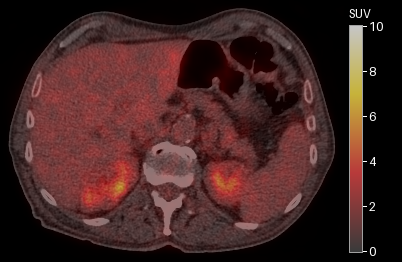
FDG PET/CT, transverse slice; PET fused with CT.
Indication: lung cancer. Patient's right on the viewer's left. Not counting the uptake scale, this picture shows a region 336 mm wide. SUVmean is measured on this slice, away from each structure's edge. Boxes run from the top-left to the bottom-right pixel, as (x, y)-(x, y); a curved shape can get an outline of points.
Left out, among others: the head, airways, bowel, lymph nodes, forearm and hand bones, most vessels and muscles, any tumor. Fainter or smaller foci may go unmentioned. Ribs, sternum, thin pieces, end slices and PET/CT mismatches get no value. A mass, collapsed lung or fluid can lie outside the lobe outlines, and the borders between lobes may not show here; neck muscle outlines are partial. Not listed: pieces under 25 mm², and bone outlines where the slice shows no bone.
Abdominal level.
Outlined structures:
- Left adrenal gland: (202, 134)-(219, 153)
- Right adrenal gland: (129, 140)-(142, 149)
- Left kidney: (205, 161)-(235, 203); SUVmean about 3.4, above the liver
- Right kidney: (79, 155)-(136, 211); SUVmean about 3.5, above the liver
- Liver: (32, 40)-(188, 206); SUVmean about 1.8
- Pancreas: outline (193, 92) (210, 95) (210, 100) (221, 106) (225, 116) (232, 121) (236, 137) (239, 140) (245, 138) (252, 144) (255, 159) (233, 154) (222, 146) (220, 134) (209, 123) (211, 118) (186, 100) (186, 95); SUVmean about 1.6, similar to the liver
- Spleen: (236, 123)-(307, 220); SUVmean about 1.6, similar to the liver
- Stomach: (176, 40)-(256, 114); SUVmean about 0.7, well below the liver
- Aorta: (169, 118)-(195, 142); SUVmean about 1.5, below the liver
- Inferior vena cava: (134, 118)-(161, 139); SUVmean about 1.6, similar to the liver
- Portal and splenic vein: (208, 124)-(216, 136)
- Left deep back muscles: (174, 211)-(233, 242); SUVmean about 0.7
- Right deep back muscles: (109, 209)-(159, 237); SUVmean about 0.7
- Vertebrae (parts of two levels): (160, 145)-(190, 157) and (145, 170)-(192, 186) and outline (156, 197) (167, 202) (180, 198) (181, 204) (175, 207) (170, 215) (167, 234) (163, 232) (165, 218) (162, 208) (154, 201)
- Right ribs: (32, 72)-(41, 96) and (26, 110)-(33, 126) and (26, 141)-(31, 160) and (40, 189)-(55, 203) and (83, 218)-(107, 223)
- Left ribs: (303, 80)-(312, 102) and (306, 115)-(315, 129) and (311, 144)-(316, 162) and (285, 194)-(301, 211) and (236, 223)-(258, 228)
On PET there is increased uptake at (214, 173)-(236, 190), in or next to the left kidney (peak SUV 5.2 in this picture). On PET there is increased uptake at (86, 192)-(92, 202) and (107, 166)-(125, 196), in or next to the right kidney (highest among them: peak SUV 6.3 in this picture).